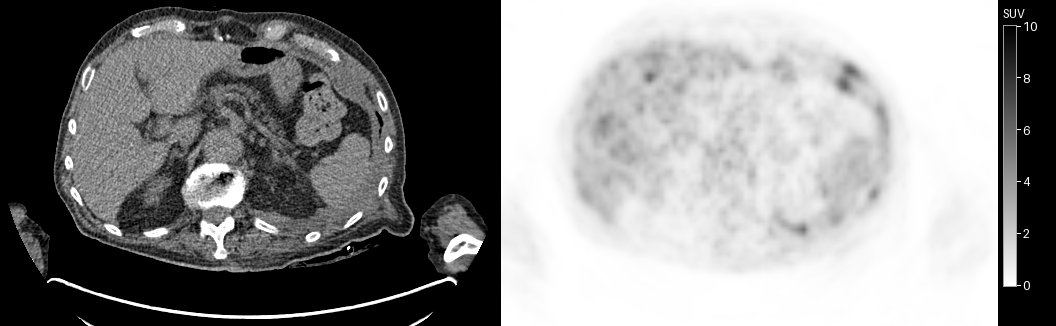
18F-FDG PET/CT, axial slice; CT on the left, PET in inverted gray scale on the right.
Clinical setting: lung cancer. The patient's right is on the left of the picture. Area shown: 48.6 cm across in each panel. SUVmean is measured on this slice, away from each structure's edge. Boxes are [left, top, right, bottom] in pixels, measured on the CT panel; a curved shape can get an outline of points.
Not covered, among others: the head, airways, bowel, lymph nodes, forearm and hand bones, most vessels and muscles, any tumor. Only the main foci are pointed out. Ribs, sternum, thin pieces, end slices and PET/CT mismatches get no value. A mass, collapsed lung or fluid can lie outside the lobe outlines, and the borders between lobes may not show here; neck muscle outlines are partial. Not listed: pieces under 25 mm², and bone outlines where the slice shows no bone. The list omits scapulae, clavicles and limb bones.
The slice passes through the abdomen.
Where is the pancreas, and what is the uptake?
At [206, 83, 259, 103] and [265, 115, 284, 138]; SUVmean about 1.4, below the liver.
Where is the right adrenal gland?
At [169, 147, 187, 158].
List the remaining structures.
Left adrenal gland: [271, 144, 293, 165]
Vertebrae (parts of two levels): [186, 164, 228, 188] and outline 240,176 244,181 244,192 239,202 233,206 219,203 208,205 212,201 224,199 and [228, 216, 233, 226] and [205, 220, 233, 259] and [200, 221, 205, 237]; SUVmean about 1.1
Left ribs: [377, 92, 385, 109] and [385, 136, 391, 151] and [378, 176, 387, 194] and [345, 212, 361, 226] and [254, 219, 277, 232] and [306, 232, 319, 240]
Inferior vena cava: [172, 129, 196, 146]; SUVmean about 2.2, similar to the liver
Left deep back muscles: [228, 229, 288, 257]; SUVmean about 0.9
Spleen: [309, 133, 373, 211]; SUVmean about 2.3, similar to the liver
Right ribs: [83, 67, 94, 88] and [69, 119, 74, 132] and [66, 156, 71, 168] and [71, 187, 80, 203] and [104, 224, 120, 234] and [144, 229, 168, 235]
Portal and splenic vein: [245, 110, 279, 145] and [155, 118, 174, 135]
Stomach: [221, 44, 302, 105]; SUVmean about 1.9, below the liver
Right kidney: [143, 175, 170, 205]
Aorta: [203, 130, 242, 163]; SUVmean about 2.1, similar to the liver
Right deep back muscles: [168, 232, 213, 255]; SUVmean about 0.6
Liver: [72, 38, 239, 220] and [171, 119, 199, 138]; SUVmean about 2.4 outside the foci
There is a focus of increased uptake in the liver (peak SUV 5.7 in this picture), at [144, 72, 154, 81]. A focus of increased uptake lies in the liver, at [98, 117, 107, 133]; peak SUV 4.9 in this picture.
There is also increased uptake at [337, 65, 357, 90] (peak SUV 6.1 in this picture).